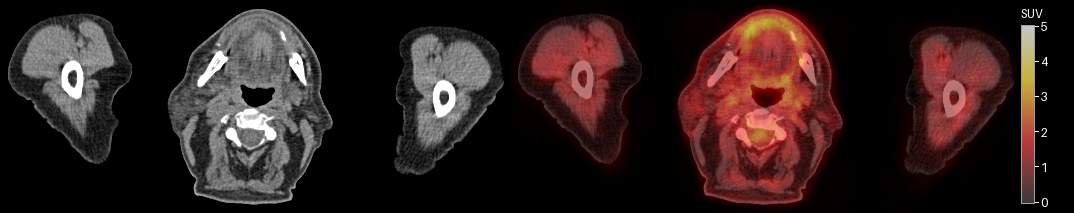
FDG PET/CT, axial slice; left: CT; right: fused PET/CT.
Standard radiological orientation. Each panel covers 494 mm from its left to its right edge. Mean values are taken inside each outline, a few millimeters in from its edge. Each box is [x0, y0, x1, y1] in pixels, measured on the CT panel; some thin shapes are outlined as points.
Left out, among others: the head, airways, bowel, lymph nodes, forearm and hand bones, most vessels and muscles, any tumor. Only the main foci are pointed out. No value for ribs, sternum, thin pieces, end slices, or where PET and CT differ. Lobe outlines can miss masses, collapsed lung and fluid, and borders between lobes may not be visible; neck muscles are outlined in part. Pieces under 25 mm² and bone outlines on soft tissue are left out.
Level of the upper cervical spine.
Structures:
Left humerus: [433, 80, 454, 117]; SUVmean about 1.1
Right humerus: [62, 61, 82, 99]; SUVmean about 1.0
Cervical vertebrae (parts of two levels): [245, 110, 256, 113] and [235, 113, 276, 139] and [222, 116, 228, 123] and [226, 130, 241, 146]
A focus of increased uptake lies at the level of the upper neck, over 4 cm in front of the spine, near the midline, at [236, 23, 245, 35]; peak SUV 3.6 in this picture. Focal uptake at the level of the upper neck, over 4 cm in front of the spine, near the midline, at [251, 21, 261, 25]: peak SUV 3.5 in this picture.